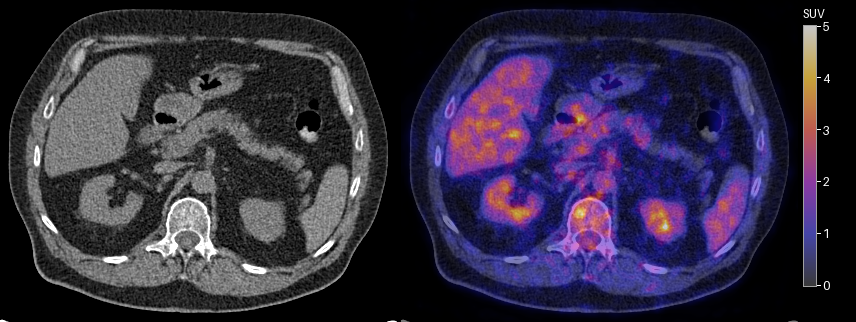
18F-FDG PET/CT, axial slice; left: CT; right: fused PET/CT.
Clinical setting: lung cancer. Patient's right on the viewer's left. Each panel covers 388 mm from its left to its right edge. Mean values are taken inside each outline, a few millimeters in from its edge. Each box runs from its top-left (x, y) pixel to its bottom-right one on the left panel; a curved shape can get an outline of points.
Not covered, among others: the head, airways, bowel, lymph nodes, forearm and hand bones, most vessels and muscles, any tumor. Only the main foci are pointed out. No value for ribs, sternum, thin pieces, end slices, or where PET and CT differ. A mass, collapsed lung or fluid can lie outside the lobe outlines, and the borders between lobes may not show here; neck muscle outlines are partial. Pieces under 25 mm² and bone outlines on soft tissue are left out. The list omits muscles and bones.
Abdomen.
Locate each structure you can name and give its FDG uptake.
Gallbladder, (122, 90) to (138, 119), SUVmean 1.6. Left kidney, (239, 198) to (284, 242), SUVmean 2.7. Right kidney, (79, 175) to (142, 225), SUVmean 2.6. Liver, (45, 53) to (152, 176), SUVmean 2.3. The pancreas is at outline (210, 110) (225, 110) (249, 129) (250, 136) (257, 143) (266, 147) (284, 147) (299, 155) (304, 163) (294, 171) (281, 159) (271, 160) (250, 154) (237, 145) (232, 134) (215, 128) (206, 129) (204, 136) (186, 136) (185, 140) (192, 145) (182, 156) (169, 159) (162, 156) (163, 140) (168, 135) (184, 129) (188, 121) and (299, 170) to (310, 188), SUVmean 1.6. The spleen is at (300, 166) to (347, 251), SUVmean 1.9. Stomach (157, 69) to (241, 120): SUVmean 1.3; within 1 cm of its outline or inside it: peak SUV 4.6 in this picture. The aorta is at (191, 170) to (215, 193), SUVmean 2.1. Inferior vena cava at (154, 161) to (181, 173). Portal and splenic vein at (186, 135) to (202, 143).
Increased uptake in or close to the left kidney lies at (260, 221) to (267, 229); peak above SUV 5, the top of the scale.